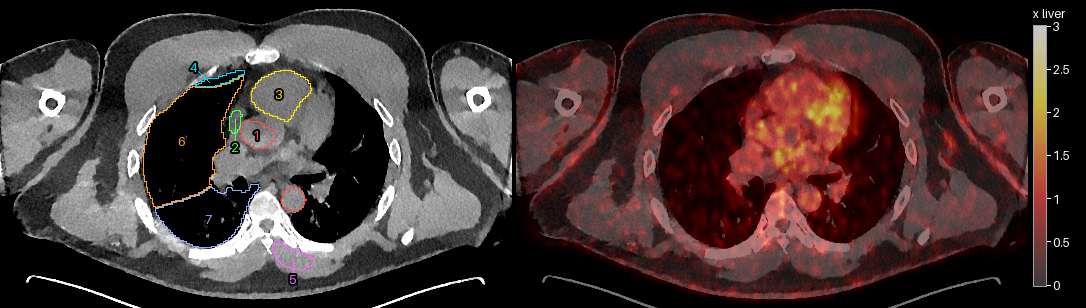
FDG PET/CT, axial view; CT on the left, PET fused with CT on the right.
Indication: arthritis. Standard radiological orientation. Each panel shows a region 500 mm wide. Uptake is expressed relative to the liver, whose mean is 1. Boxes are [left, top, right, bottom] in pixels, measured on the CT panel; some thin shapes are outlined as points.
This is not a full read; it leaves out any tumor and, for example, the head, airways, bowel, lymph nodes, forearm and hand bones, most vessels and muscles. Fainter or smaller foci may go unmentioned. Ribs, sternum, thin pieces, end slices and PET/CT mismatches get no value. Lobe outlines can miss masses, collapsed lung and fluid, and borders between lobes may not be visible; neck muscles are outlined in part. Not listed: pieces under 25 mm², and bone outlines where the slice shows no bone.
Thoracic level.
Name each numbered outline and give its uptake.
1: aorta, mean uptake 1.2 times the liver's
2: right atrium
3: right ventricle, mean uptake 1.1 times the liver's
4: right upper lobe
5: left deep back muscles, mean uptake 0.3 times the liver's
6: right middle lobe, mean uptake 0.3 times the liver's
7: right lower lobe, mean uptake 0.4 times the liver's
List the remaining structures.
Left lower lobe: [292, 195, 364, 243]; mean uptake 0.4 times the liver's
Left upper lobe: [316, 72, 389, 215]; mean uptake 0.3 times the liver's
Myocardium: [289, 93, 337, 147]; mean uptake 1.5 times the liver's
Left atrium: [274, 148, 293, 161]
Pulmonary artery: [218, 159, 259, 181] and [320, 188, 327, 195]; mean uptake 0.9 times the liver's
Right deep back muscles: [220, 242, 263, 272]; mean uptake 0.3 times the liver's
Left humerus: [467, 86, 492, 111]; mean uptake 0.3 times the liver's
Right humerus: [38, 89, 63, 115]; mean uptake 0.3 times the liver's
Left scapula: [404, 231, 412, 241]
Sternum: [244, 48, 279, 63]
Vertebrae (parts of two levels): outline 264,192 280,205 283,212 280,224 297,246 288,246 273,235 253,238 238,252 236,245 253,224 249,214 252,199 and [262, 239, 272, 250]; mean uptake 0.9 times the liver's
Right ribs: [138, 105, 156, 133] and [127, 150, 137, 175] and [134, 196, 153, 229] and outline 247,215 250,224 237,241 234,252 210,258 188,255 189,250 211,250 229,242 241,229
Left ribs: [374, 97, 393, 124] and [389, 139, 399, 162] and [377, 185, 394, 218] and outline 284,215 303,238 320,244 333,244 333,249 302,249 283,226